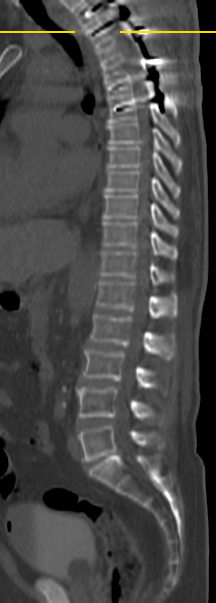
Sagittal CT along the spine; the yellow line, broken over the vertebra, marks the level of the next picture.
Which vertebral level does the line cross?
The line runs through the body of T2.
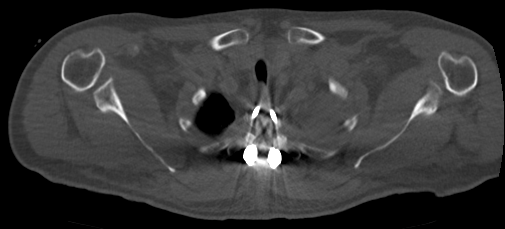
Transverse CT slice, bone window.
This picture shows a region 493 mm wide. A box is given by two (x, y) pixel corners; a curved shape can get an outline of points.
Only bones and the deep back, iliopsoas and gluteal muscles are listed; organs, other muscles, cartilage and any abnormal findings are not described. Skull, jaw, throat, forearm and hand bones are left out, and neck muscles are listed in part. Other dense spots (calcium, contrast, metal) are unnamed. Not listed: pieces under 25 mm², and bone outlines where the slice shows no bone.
Anatomy:
T2 vertebra: (249, 100)-(280, 134)
Left clavicle: (288, 27)-(325, 43)
Right clavicle: (207, 29)-(247, 49)
Left humerus: (437, 50)-(477, 96)
Right humerus: (61, 47)-(105, 92)
Left scapula: outline (429, 80) (437, 84) (442, 93) (433, 114) (411, 120) (397, 139) (364, 156) (356, 169) (355, 163) (361, 156) (401, 130)
Right scapula: outline (112, 76) (132, 126) (155, 153) (175, 169) (175, 173) (170, 173) (119, 116) (103, 113) (98, 108) (93, 92)
Left deep back muscles: (273, 171)-(303, 192)
Right deep back muscles: (219, 156)-(263, 198)
Right ribs: (193, 88)-(206, 104) and (179, 118)-(190, 130) and (201, 140)-(230, 150)
Left ribs: (330, 81)-(346, 98) and (344, 116)-(357, 130) and (308, 147)-(335, 157)